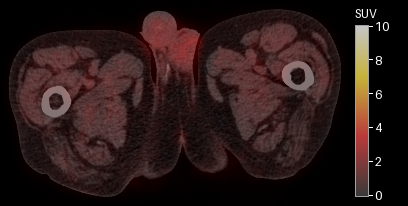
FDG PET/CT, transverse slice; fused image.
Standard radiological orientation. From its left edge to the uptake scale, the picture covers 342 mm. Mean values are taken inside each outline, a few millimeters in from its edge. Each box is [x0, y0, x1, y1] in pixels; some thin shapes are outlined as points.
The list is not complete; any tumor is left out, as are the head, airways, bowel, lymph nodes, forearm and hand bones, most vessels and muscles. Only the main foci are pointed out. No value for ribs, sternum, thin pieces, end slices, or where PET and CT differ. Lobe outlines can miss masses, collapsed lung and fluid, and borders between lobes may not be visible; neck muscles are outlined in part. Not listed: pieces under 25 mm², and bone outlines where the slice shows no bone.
Level of the upper thighs, below the pelvic bones.
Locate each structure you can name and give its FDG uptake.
| Structure | Location | Uptake |
|---|---|---|
| right gluteus maximus | outline 52,141 62,143 76,165 84,172 90,173 90,177 58,165 49,152 | SUVmean about 0.7 |
| left femur | [282, 61, 313, 90] | SUVmean about 0.5 |
| right femur | [41, 86, 70, 117] | SUVmean about 0.6 |